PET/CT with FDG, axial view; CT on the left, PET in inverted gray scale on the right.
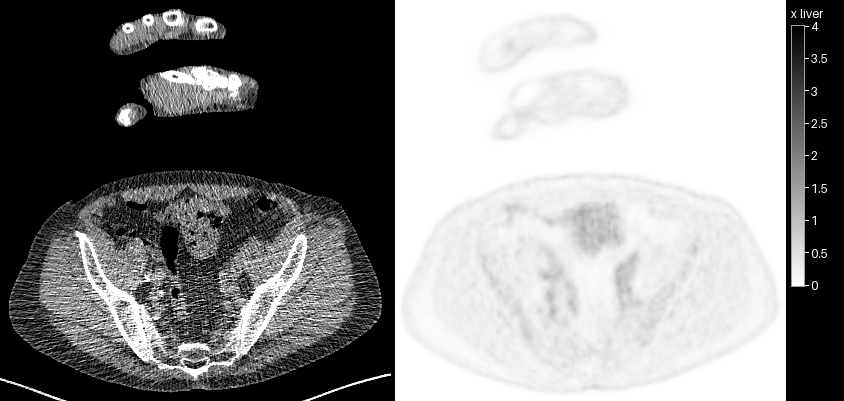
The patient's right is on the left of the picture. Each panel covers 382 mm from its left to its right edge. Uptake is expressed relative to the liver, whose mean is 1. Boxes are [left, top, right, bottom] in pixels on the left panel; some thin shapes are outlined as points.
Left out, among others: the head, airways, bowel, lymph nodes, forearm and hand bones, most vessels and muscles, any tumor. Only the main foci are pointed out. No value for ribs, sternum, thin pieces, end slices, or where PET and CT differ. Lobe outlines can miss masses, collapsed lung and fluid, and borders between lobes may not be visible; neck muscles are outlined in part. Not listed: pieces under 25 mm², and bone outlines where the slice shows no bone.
Pelvis.
Outlined structures:
- Left iliac artery: [233, 253, 238, 261]
- Right iliac artery: [145, 268, 154, 279]
- Left iliac vein: [227, 262, 241, 279]
- Right iliac vein: [151, 271, 162, 283]
- Left gluteus maximus: outline 338,308 344,311 343,321 323,337 256,369 242,369 256,354 291,331; mean uptake 0.3 times the liver's
- Right gluteus maximus: outline 54,321 70,322 84,328 116,350 139,359 149,368 150,375 143,377 125,372 100,360 69,341 57,330; mean uptake 0.2 times the liver's
- Left gluteus medius: [276, 231, 349, 329]; mean uptake 0.3 times the liver's
- Right gluteus medius: [40, 245, 116, 335]; mean uptake 0.3 times the liver's
- Left gluteus minimus: outline 316,233 326,236 317,266 306,283 287,296 285,293 304,264 308,240; mean uptake 0.3 times the liver's
- Right gluteus minimus: outline 66,240 75,242 82,272 104,307 94,303 69,272 63,250; mean uptake 0.3 times the liver's
- Left iliopsoas: [239, 216, 303, 281]; mean uptake 0.3 times the liver's
- Right iliopsoas: [86, 227, 146, 289]; mean uptake 0.3 times the liver's
- Left ilium: outline 300,234 306,237 301,269 282,295 265,328 242,353 240,330 244,310 255,289 282,266; mean uptake 0.5 times the liver's
- Right ilium: outline 76,233 82,233 90,241 104,273 136,302 147,342 142,357 124,339 110,308 90,283; mean uptake 0.5 times the liver's
- Sacrum: outline 141,309 143,309 152,319 151,322 153,324 154,328 159,334 159,337 161,341 161,346 169,356 174,356 177,353 180,345 186,344 189,342 192,344 196,343 204,344 208,347 209,350 212,353 221,351 229,342 232,335 232,332 239,324 241,316 240,313 243,309 243,317 240,324 238,325 239,326 239,340 238,341 239,355 230,364 228,365 225,364 212,364 206,370 201,373 199,373 195,377 189,372 186,372 178,367 159,367 150,358 148,354 150,348 148,345 147,333 143,325 143,321 140,311; mean uptake 0.3 times the liver's